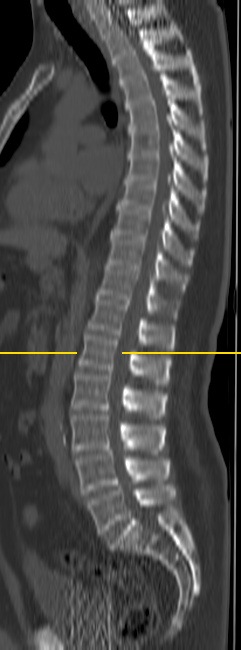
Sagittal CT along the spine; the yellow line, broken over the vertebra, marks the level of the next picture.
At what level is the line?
Level: L1.
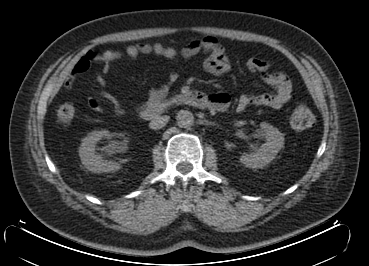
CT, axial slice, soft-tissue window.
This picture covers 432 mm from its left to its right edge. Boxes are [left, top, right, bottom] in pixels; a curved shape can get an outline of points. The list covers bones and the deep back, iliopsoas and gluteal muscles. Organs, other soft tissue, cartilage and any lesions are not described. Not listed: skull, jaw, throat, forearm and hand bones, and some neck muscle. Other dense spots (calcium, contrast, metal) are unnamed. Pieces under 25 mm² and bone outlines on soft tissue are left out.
[{"structure": "L1 vertebra", "location": "[151, 134, 220, 187]"}, {"structure": "left 10th rib", "location": "[318, 142, 325, 155]"}, {"structure": "left 11th rib", "location": "[285, 185, 297, 194]"}, {"structure": "left 12th rib", "location": "[243, 196, 259, 200]"}, {"structure": "right 10th rib", "location": "[46, 159, 54, 171]"}, {"structure": "right 11th rib", "location": "[86, 196, 99, 203]"}, {"structure": "right 12th rib", "location": "[125, 192, 139, 197]"}, {"structure": "left deep back muscles", "location": "[191, 185, 256, 227]"}, {"structure": "right deep back muscles", "location": "[114, 189, 180, 231]"}, {"structure": "left psoas", "location": "[207, 149, 212, 165]"}, {"structure": "right psoas", "location": "[153, 149, 161, 168]"}]